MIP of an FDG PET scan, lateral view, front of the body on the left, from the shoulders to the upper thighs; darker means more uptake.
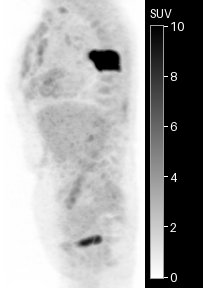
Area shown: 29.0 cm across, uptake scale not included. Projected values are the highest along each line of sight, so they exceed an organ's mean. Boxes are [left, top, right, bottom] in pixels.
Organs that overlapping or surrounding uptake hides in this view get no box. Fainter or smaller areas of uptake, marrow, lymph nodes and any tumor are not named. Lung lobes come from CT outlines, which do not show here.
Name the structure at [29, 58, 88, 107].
Heart, peak SUV 4.8 in this picture.
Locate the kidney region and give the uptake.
At [78, 112, 109, 164]; peak SUV 4.6 in this picture.
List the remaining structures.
Urinary bladder: [65, 233, 100, 251]; peak SUV 9.1 in this picture
Liver: [35, 99, 112, 171]; projected value about SUV 2.6
Increased uptake at the level of the chest covers [86, 48, 122, 73] (peak over SUV 10, where the scale ends). Focal uptake at the level of the chest, at [35, 38, 46, 57]: peak SUV 5.1 in this picture. Focal uptake at the level of the lower neck or upper chest, at [58, 7, 67, 14]: peak SUV 4.4 in this picture. Focal uptake at the level of the chest, at [21, 59, 29, 77]: peak SUV 3.7 in this picture. Focal uptake at the level of the chest, at [36, 22, 47, 38]: peak SUV 3.5 in this picture. There is a focus of increased uptake at the level of the chest (peak SUV 3.3 in this picture), at [64, 35, 70, 45].
Further areas of uptake project over the abdomen or pelvis at [68, 187, 79, 203] and [93, 235, 102, 245]; highest among them: peak SUV 8.5 in this picture.